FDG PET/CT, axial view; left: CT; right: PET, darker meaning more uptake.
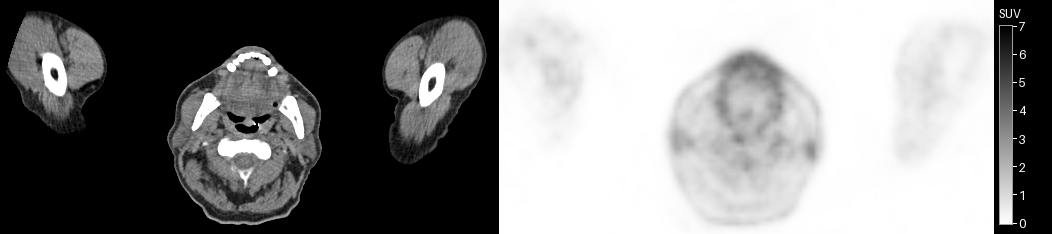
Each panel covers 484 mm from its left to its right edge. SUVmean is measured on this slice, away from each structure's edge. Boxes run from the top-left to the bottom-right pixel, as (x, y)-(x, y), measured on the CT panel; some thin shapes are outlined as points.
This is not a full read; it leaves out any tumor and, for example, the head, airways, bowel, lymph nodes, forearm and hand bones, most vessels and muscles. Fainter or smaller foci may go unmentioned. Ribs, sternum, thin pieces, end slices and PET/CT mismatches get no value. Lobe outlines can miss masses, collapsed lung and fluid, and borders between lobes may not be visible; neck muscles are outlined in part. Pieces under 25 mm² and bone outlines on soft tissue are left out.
Level of the upper cervical spine.
Left humerus (420, 62)-(444, 105): mean SUV 0.9. Right humerus (42, 52)-(66, 94): mean SUV 1.1. Cervical vertebrae (parts of two levels) at (218, 140)-(227, 154) and (229, 140)-(259, 156) and (263, 143)-(270, 159).
Focal uptake at the level of the upper neck, over 4 cm in front of the spine, at (227, 54)-(281, 89): SUV up to 4.1 here. There is a focus of increased uptake at the level of the upper neck, near the midline, next to the spine (SUV up to 3.5 here), at (237, 135)-(243, 140). Focal uptake at the level of the upper neck, right of the midline, in front of the spine, at (218, 100)-(226, 112): SUV up to 3.3 here. Uptake next to a vertebra can come from degenerative change or muscle, though infection, inflammation or a tumor can look alike.